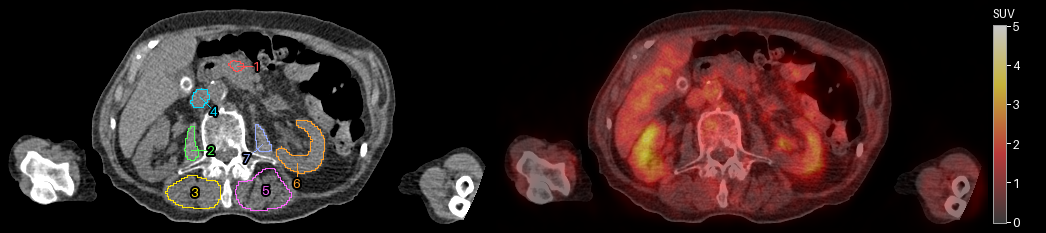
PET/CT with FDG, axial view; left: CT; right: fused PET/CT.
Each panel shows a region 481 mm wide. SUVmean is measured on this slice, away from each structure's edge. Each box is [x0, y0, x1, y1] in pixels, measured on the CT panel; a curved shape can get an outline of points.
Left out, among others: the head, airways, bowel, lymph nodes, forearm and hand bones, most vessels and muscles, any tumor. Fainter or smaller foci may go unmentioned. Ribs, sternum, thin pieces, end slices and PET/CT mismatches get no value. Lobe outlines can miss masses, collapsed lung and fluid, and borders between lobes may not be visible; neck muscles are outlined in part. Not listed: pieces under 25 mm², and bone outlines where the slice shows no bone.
Abdominal level.
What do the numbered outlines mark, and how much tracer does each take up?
1: pancreas
2: right psoas, SUVmean 0.6
3: right deep back muscles, SUVmean 0.9
4: inferior vena cava, SUVmean 1.8
5: left deep back muscles, SUVmean 0.8
6: left kidney, SUVmean 1.9
7: left psoas, SUVmean 0.8
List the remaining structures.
Gallbladder: [170, 69, 187, 80]
Right kidney: [133, 117, 177, 180]; SUVmean 2.7
Liver: [119, 37, 197, 156]; SUVmean 1.8
Aorta: [207, 80, 227, 100]; SUVmean 2.1
Right humerus: [21, 152, 73, 193]; SUVmean 0.4
Vertebrae (parts of two levels): outline 221,108 235,111 243,118 247,150 274,158 275,162 258,160 247,177 240,162 233,163 227,170 223,165 215,165 209,176 204,176 200,167 179,173 179,169 204,156 202,120 208,112 and [233, 164, 244, 177] and [213, 168, 220, 174] and [221, 181, 231, 207]; SUVmean 1.6
Left rib: [361, 147, 366, 154]